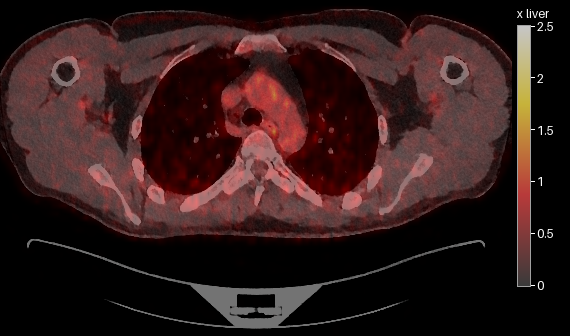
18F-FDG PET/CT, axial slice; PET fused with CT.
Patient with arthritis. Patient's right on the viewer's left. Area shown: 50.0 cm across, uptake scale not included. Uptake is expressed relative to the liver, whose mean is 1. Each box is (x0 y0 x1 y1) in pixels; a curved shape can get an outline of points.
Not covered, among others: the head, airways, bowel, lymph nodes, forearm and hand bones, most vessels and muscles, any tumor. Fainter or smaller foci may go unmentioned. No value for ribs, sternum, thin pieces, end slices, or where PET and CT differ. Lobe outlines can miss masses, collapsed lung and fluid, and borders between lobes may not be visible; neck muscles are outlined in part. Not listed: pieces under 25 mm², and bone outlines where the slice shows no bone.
Thoracic level.
| Structure | Location | Uptake |
|---|---|---|
| left lower lobe | (290 153 355 195) | mean uptake 0.4 times the liver's |
| left upper lobe | (288 50 378 184) | mean uptake 0.3 times the liver's |
| right upper lobe | (140 53 249 195) | mean uptake 0.2 times the liver's |
| aorta | (244 73 306 153) | mean uptake 0.8 times the liver's |
| left deep back muscles | (263 186 300 213) | mean uptake 0.3 times the liver's |
| right deep back muscles | (215 186 253 213) | mean uptake 0.3 times the liver's |
| left humerus | (441 55 469 84) | mean uptake 0.1 times the liver's |
| right humerus | (52 55 80 86) | mean uptake 0.1 times the liver's |
| left scapula | outline 422,154 432,158 429,169 404,187 400,200 389,212 381,213 382,208 389,207 396,200 402,184 | mean uptake 0.4 times the liver's |
| right scapula | outline 95,165 105,170 122,194 129,210 139,219 139,223 132,223 123,202 114,190 100,186 90,177 89,170 | mean uptake 0.5 times the liver's |
| sternum | (237 35 280 50) | - |
| vertebrae (parts of two levels) | (242 131 275 153) and (224 159 255 192) and outline 261,159 268,159 272,167 291,182 294,187 292,192 287,192 275,184 265,183 264,178 269,172 269,167 and (253 188 263 206) | mean uptake 0.6 times the liver's |
| right ribs | (160 46 194 78) and (132 116 142 138) and outline 238,156 243,163 241,168 216,195 194,209 181,210 182,201 216,182 234,165 and (132 159 143 181) and (147 186 163 202) | - |
| left ribs | (323 46 354 70) and (378 116 387 144) and outline 278,157 294,175 329,205 319,205 301,196 293,182 276,167 275,160 and (368 166 380 189) and (341 193 360 209) | - |